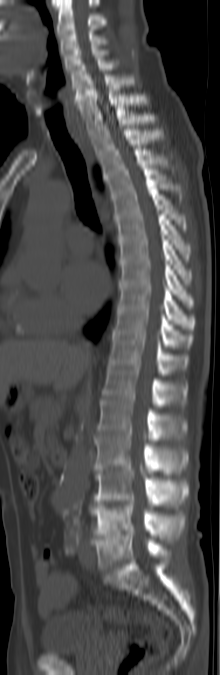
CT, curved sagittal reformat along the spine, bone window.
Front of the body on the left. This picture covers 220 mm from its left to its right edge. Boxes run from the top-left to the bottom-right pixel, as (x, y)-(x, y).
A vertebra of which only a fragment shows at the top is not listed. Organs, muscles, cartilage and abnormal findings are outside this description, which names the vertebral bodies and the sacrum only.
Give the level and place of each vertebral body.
[{"structure": "C2", "location": "(57, 0)-(74, 34) (only partly shown)"}, {"structure": "C3", "location": "(61, 35)-(77, 49)"}, {"structure": "C4", "location": "(64, 50)-(81, 66)"}, {"structure": "C5", "location": "(71, 69)-(87, 84)"}, {"structure": "C6", "location": "(76, 80)-(94, 96)"}, {"structure": "C7", "location": "(78, 95)-(96, 114)"}, {"structure": "T1", "location": "(87, 114)-(102, 131)"}, {"structure": "T2", "location": "(92, 134)-(113, 151)"}, {"structure": "T3", "location": "(101, 154)-(123, 174)"}, {"structure": "T4", "location": "(110, 174)-(131, 194)"}, {"structure": "T5", "location": "(114, 195)-(138, 214)"}, {"structure": "T6", "location": "(118, 218)-(143, 239)"}, {"structure": "T7", "location": "(121, 240)-(148, 259)"}, {"structure": "T8", "location": "(122, 260)-(150, 284)"}, {"structure": "T9", "location": "(119, 285)-(150, 309)"}, {"structure": "T10", "location": "(116, 315)-(146, 335)"}, {"structure": "T11", "location": "(110, 340)-(143, 364)"}, {"structure": "T12", "location": "(104, 370)-(137, 395)"}, {"structure": "L1", "location": "(99, 400)-(131, 429)"}, {"structure": "L2", "location": "(96, 435)-(129, 466)"}, {"structure": "L3", "location": "(98, 475)-(132, 499)"}, {"structure": "L4", "location": "(97, 505)-(131, 534)"}, {"structure": "L5", "location": "(96, 535)-(131, 566)"}, {"structure": "sacrum and coccyx", "location": "(105, 560)-(194, 664)"}]